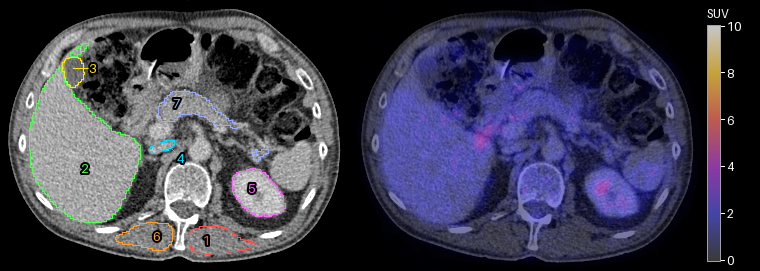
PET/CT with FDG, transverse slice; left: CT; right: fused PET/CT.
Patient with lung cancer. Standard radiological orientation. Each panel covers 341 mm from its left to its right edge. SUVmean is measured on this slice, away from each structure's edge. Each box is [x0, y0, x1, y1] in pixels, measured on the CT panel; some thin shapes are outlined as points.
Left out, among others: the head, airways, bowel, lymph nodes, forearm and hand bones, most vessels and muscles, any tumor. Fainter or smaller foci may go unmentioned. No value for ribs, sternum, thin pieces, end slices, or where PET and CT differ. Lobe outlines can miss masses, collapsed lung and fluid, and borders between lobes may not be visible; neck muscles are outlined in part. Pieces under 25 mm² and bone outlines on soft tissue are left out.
The slice passes through the abdomen.
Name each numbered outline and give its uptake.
1: left deep back muscles, SUVmean 0.5
2: liver, SUVmean 1.8
3: gallbladder, SUVmean 1.2, below the liver
4: inferior vena cava
5: left kidney, SUVmean 2.4, above the liver
6: right deep back muscles, SUVmean 0.4
7: pancreas, SUVmean 1.9, similar to the liver
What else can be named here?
Left adrenal gland: [218, 135, 245, 150]
Right adrenal gland: [139, 155, 157, 165]
Spleen: [270, 140, 311, 190]; SUVmean 1.5, below the liver
Stomach: [130, 28, 201, 101] and [210, 92, 229, 111]; SUVmean 0.8, below the liver
Aorta: [189, 138, 211, 161]; SUVmean 1.5, below the liver
Portal and splenic vein: [149, 122, 172, 139] and [215, 126, 226, 131]; SUVmean 1.9, similar to the liver
Left psoas: [213, 189, 218, 210]
Vertebra: [164, 163, 211, 248]; SUVmean 1.8
Right ribs: [25, 92, 32, 107] and [19, 134, 24, 150] and [36, 192, 51, 208] and [96, 228, 117, 231]
Left ribs: [296, 69, 312, 88] and [313, 103, 320, 116] and [319, 142, 326, 157] and [303, 189, 314, 207] and [262, 231, 282, 238]